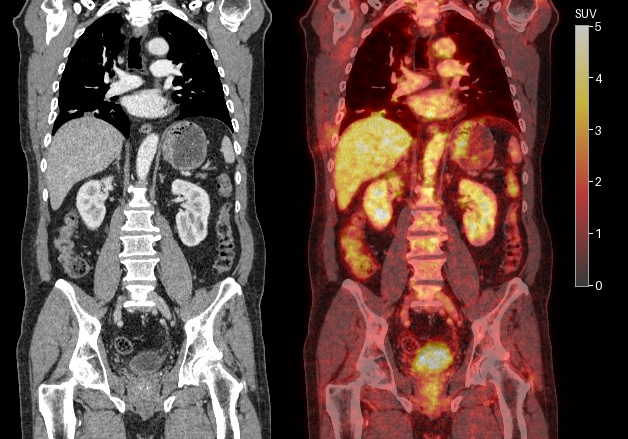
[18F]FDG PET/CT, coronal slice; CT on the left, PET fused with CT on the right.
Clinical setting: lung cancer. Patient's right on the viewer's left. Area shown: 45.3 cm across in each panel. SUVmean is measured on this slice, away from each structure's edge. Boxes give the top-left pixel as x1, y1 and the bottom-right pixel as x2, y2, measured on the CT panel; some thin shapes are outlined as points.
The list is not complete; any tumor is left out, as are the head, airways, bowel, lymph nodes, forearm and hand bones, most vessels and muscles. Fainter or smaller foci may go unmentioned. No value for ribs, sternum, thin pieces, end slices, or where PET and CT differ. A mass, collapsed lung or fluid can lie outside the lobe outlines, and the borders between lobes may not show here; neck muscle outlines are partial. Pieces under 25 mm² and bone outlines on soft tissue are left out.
The plane lies in the middle of the trunk.
On this slice:
Left adrenal gland: x1=159 y1=173 x2=164 y2=181
Right adrenal gland: x1=113 y1=154 x2=119 y2=170
Urinary bladder: x1=129 y1=351 x2=161 y2=372; peak above SUV 5, the top of the scale
Left kidney: x1=171 y1=179 x2=209 y2=245; SUVmean 3.3
Right kidney: x1=76 y1=175 x2=112 y2=229; SUVmean 3.9
Liver: x1=46 y1=116 x2=122 y2=209; SUVmean 3.6
Left lower lobe: outline 203,106 226,107 232,130 222,120 208,115 190,115 176,119 181,114 181,109 194,109 195,107; SUVmean 0.7
Right lower lobe: x1=107 y1=112 x2=128 y2=138 and x1=52 y1=117 x2=63 y2=134
Right middle lobe: x1=58 y1=90 x2=109 y2=111; SUVmean 0.7
Left upper lobe: x1=158 y1=14 x2=225 y2=108; SUVmean 0.7
Right upper lobe: x1=59 y1=13 x2=124 y2=96; SUVmean 0.6
Pancreas: x1=195 y1=173 x2=206 y2=178
Spleen: x1=221 y1=136 x2=234 y2=163; SUVmean 2.1
Stomach: x1=162 y1=121 x2=208 y2=169; SUVmean 2.2
Left atrium: x1=125 y1=89 x2=164 y2=116; SUVmean 2.8
Aorta: x1=136 y1=133 x2=158 y2=178 and x1=148 y1=38 x2=168 y2=53; SUVmean 3.1
Left iliac vein: x1=148 y1=291 x2=169 y2=317
Right iliac vein: x1=115 y1=296 x2=124 y2=312
Portal and splenic vein: x1=184 y1=171 x2=191 y2=175
Pulmonary artery: x1=107 y1=72 x2=140 y2=95 and x1=151 y1=61 x2=169 y2=76; SUVmean 2.7
Left gluteus medius: x1=224 y1=295 x2=251 y2=369; SUVmean 0.8
Right gluteus medius: x1=31 y1=289 x2=67 y2=385; SUVmean 0.8
Left gluteus minimus: outline 219,311 222,312 222,327 220,331 236,363 236,371 233,371 227,365 215,344 211,331 212,319 215,313; SUVmean 1.1
Right gluteus minimus: outline 73,318 77,324 78,335 72,355 63,371 46,381 68,346 70,323; SUVmean 1.1
Left iliopsoas: outline 157,214 167,224 173,241 186,264 187,273 189,274 189,296 192,298 198,290 208,289 211,285 218,285 215,297 194,316 184,318 181,314 181,306 163,286 162,277 160,276 160,237 162,236 162,230 156,223; SUVmean 1.0
Right iliopsoas: outline 116,209 119,210 122,220 117,232 119,236 119,254 117,255 120,266 119,279 112,294 104,302 102,311 96,316 82,306 74,285 81,287 91,296 96,295 94,275 111,217; SUVmean 0.9
Left ilium and acetabulum: outline 227,277 232,278 239,285 239,292 241,293 235,292 225,299 214,313 210,322 211,340 220,353 220,357 215,361 201,361 195,366 194,372 198,379 197,384 190,383 178,387 179,369 181,368 187,344 185,323 209,306 215,299 221,282; SUVmean 1.2
Left inferior pubic (ischiopubic) ramus and ischium: x1=163 y1=396 x2=175 y2=411
Right ilium, acetabulum and ischium: outline 58,279 63,279 72,287 76,301 85,312 95,317 100,323 96,338 98,356 105,372 109,393 123,402 124,409 122,411 115,406 115,403 101,389 85,386 70,365 70,360 73,357 79,338 79,321 70,304 70,300 56,286; SUVmean 1.1
Left clavicle: x1=191 y1=0 x2=200 y2=8
Right clavicle: x1=81 y1=0 x2=93 y2=8
Left femur: x1=193 y1=356 x2=244 y2=438; SUVmean 0.8
Right femur: x1=38 y1=367 x2=86 y2=438; SUVmean 0.8
Left humerus: x1=219 y1=0 x2=250 y2=23; SUVmean 0.5
Right humerus: x1=41 y1=0 x2=63 y2=16; SUVmean 0.8
Left scapula: x1=220 y1=16 x2=237 y2=31 and x1=206 y1=2 x2=212 y2=10
Right scapula: x1=46 y1=9 x2=65 y2=42 and x1=74 y1=2 x2=80 y2=13; SUVmean 1.0
Vertebrae (parts of 7 levels): x1=117 y1=0 x2=149 y2=16 and x1=132 y1=17 x2=147 y2=26 and x1=129 y1=188 x2=148 y2=205 and x1=122 y1=210 x2=156 y2=230 and x1=120 y1=235 x2=158 y2=254 and x1=121 y1=259 x2=159 y2=279 and x1=124 y1=285 x2=154 y2=305; SUVmean 2.5
Right ribs: x1=98 y1=0 x2=117 y2=14 and x1=74 y1=28 x2=84 y2=36 and x1=64 y1=47 x2=69 y2=56 and x1=58 y1=64 x2=64 y2=73 and x1=52 y1=81 x2=58 y2=90 and x1=51 y1=98 x2=56 y2=108 and x1=49 y1=111 x2=55 y2=123 and x1=44 y1=134 x2=50 y2=145 and x1=40 y1=158 x2=45 y2=170 and x1=43 y1=189 x2=46 y2=199
Left ribs: outline 162,2 166,2 174,9 180,10 186,18 177,16 167,8 157,8 152,10 152,6 158,5 and x1=198 y1=29 x2=206 y2=37 and x1=211 y1=49 x2=217 y2=58 and x1=218 y1=66 x2=223 y2=75 and x1=223 y1=84 x2=227 y2=95 and x1=226 y1=100 x2=232 y2=111 and x1=231 y1=118 x2=236 y2=130 and x1=234 y1=141 x2=239 y2=153 and x1=235 y1=171 x2=239 y2=183 and x1=235 y1=201 x2=239 y2=209
Increased uptake in or close to the urinary bladder lies at x1=134 y1=357 x2=136 y2=360; peak above SUV 5, the top of the scale. Increased uptake in or close to the right kidney lies at x1=90 y1=210 x2=96 y2=217; peak above SUV 5, the top of the scale.